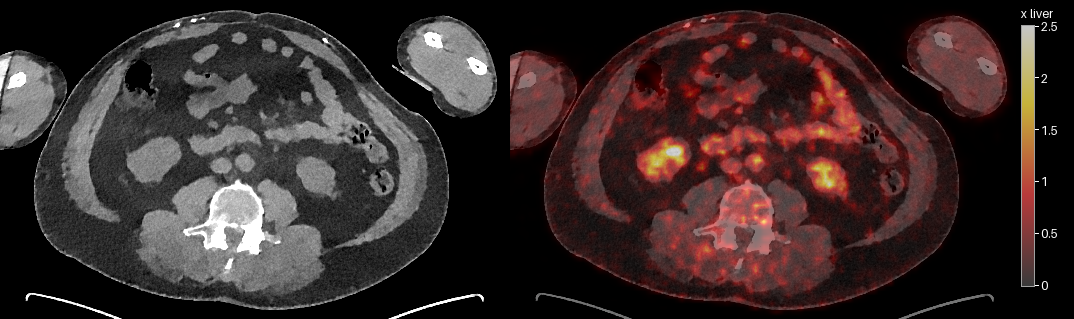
FDG PET/CT, axial slice; CT on the left, PET fused with CT on the right.
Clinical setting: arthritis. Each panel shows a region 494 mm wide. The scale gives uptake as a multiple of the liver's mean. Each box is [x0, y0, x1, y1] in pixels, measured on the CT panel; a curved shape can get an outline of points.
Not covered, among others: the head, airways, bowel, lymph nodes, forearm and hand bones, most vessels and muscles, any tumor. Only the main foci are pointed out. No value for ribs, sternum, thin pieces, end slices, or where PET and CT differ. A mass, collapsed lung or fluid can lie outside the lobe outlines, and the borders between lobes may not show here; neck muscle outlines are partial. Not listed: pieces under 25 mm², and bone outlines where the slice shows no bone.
Abdominal level.
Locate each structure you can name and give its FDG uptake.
The left kidney is at [296, 157, 335, 193], mean uptake 1.5 times the liver's. The right kidney is at [127, 137, 180, 182], mean uptake 1.5 times the liver's. Aorta, [235, 154, 254, 171], mean uptake 1.1 times the liver's. Inferior vena cava, [210, 157, 231, 173], mean uptake 0.7 times the liver's. The left deep back muscles are at [237, 240, 316, 290], mean uptake 0.3 times the liver's. Right deep back muscles [144, 235, 223, 280]: mean uptake 0.4 times the liver's. The left psoas is at [260, 183, 294, 228], mean uptake 0.2 times the liver's. The right psoas is at [175, 180, 214, 220], mean uptake 0.2 times the liver's. Vertebrae (parts of two levels) [184, 183, 280, 254] and [215, 239, 226, 248] and [238, 242, 249, 250]: mean uptake 0.6 times the liver's.
Increased uptake in or close to the left kidney lies at [314, 174, 321, 186]; peak above 2.5 times the liver's mean, the top of the scale. On PET there is increased uptake at [155, 147, 170, 157], in or next to the right kidney (peak above 2.5 times the liver's mean, the top of the scale).